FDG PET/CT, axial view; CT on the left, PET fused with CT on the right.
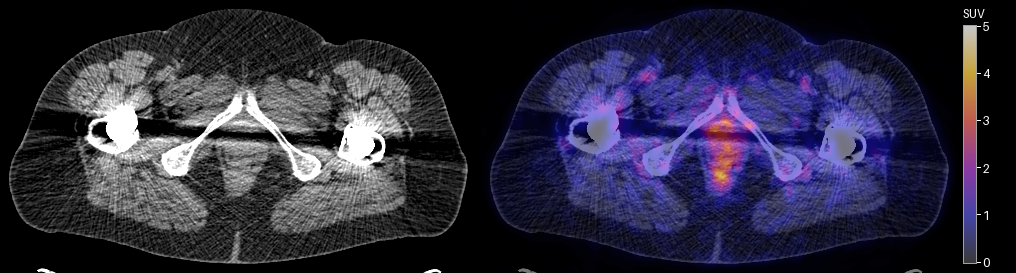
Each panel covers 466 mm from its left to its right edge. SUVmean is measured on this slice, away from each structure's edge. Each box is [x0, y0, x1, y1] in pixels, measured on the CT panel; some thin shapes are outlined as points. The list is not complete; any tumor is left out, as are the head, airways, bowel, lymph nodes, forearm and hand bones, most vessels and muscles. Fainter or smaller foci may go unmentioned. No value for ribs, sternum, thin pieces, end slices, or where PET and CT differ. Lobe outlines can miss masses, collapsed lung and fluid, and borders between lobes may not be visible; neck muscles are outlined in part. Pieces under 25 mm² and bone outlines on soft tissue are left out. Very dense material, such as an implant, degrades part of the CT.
The slice passes through the pelvis.
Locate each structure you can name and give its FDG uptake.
The left gluteus maximus is at [275, 176, 397, 232], SUVmean about 0.6. The right gluteus maximus is at [88, 162, 204, 229], SUVmean about 0.6. The left ischium and pubic bone are at outline 248,91 254,93 258,109 274,123 288,143 320,162 320,172 314,178 304,181 293,173 292,162 273,134 248,112 245,106, SUVmean about 1.2. Right ischium and pubic bone, outline 235,94 241,97 240,110 207,134 192,153 186,173 170,175 162,164 162,154 200,136 210,122 227,109, SUVmean about 1.0. Left femur, [338, 124, 384, 168], SUVmean about 0.5. Right femur [88, 105, 140, 154]: SUVmean about 0.6.